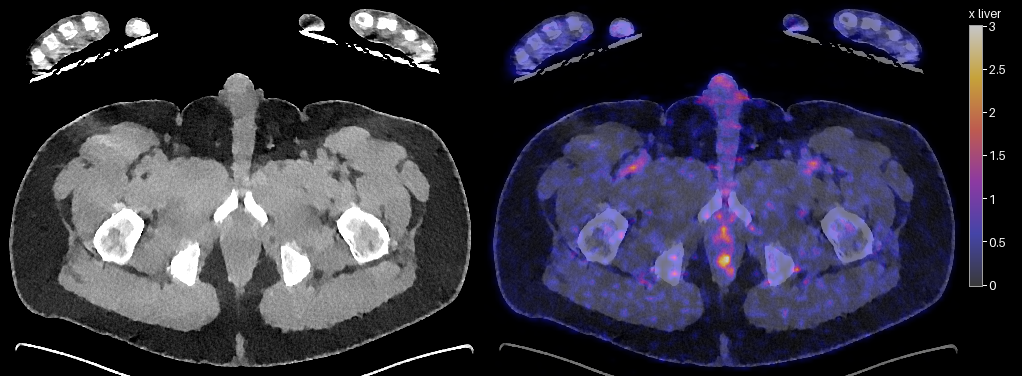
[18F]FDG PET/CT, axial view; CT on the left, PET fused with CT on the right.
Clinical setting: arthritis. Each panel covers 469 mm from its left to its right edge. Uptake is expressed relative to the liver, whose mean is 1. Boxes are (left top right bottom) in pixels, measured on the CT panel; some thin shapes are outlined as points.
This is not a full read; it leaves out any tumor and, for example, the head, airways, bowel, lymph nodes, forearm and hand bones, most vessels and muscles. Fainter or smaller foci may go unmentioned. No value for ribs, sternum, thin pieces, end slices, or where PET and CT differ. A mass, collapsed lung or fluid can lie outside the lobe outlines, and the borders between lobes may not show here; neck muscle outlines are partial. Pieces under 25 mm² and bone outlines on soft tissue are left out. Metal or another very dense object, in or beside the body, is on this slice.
The slice passes through the pelvis.
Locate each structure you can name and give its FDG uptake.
[{"structure": "left gluteus maximus", "location": "(264 260 409 328)", "uptake": "about 0.3 x liver"}, {"structure": "right gluteus maximus", "location": "(70 255 217 327)", "uptake": "about 0.3 x liver"}, {"structure": "left iliopsoas muscle", "location": "(338 182 354 202)", "uptake": "about 0.2 x liver"}, {"structure": "right iliopsoas muscle", "location": "(127 180 143 205)", "uptake": "about 0.2 x liver"}, {"structure": "left ischium", "location": "(280 247 310 287)", "uptake": "about 0.5 x liver"}, {"structure": "left pubis", "location": "(245 193 270 230)", "uptake": "about 0.5 x liver"}, {"structure": "right ischium", "location": "(171 245 199 286)", "uptake": "about 0.5 x liver"}, {"structure": "right pubis", "location": "(212 193 236 226)"}, {"structure": "left femur", "location": "(337 205 388 262)", "uptake": "about 0.4 x liver"}, {"structure": "right femur", "location": "(94 207 142 262)", "uptake": "about 0.4 x liver"}]
Further areas of uptake in the abdomen or pelvis: (235 255 245 266); peak above the display maximum of 3 x liver.